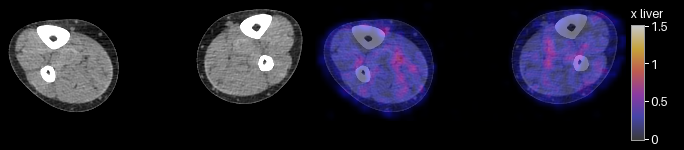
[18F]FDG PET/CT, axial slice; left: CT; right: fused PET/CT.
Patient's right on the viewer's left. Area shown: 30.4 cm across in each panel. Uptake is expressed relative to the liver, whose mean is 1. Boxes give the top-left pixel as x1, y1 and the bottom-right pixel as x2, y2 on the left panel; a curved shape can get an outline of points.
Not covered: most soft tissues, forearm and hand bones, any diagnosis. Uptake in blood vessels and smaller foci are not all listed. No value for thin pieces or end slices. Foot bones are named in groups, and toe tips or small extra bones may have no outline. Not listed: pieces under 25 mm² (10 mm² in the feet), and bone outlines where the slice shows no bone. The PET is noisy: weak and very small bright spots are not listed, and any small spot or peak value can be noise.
Lower legs.
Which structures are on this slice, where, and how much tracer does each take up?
Outlined structures:
Left fibula: x1=258 y1=55 x2=273 y2=71
Right fibula: x1=40 y1=65 x2=55 y2=82
Left tibia: x1=240 y1=14 x2=271 y2=39; mean uptake 0.1 times the liver's
Right tibia: x1=37 y1=25 x2=69 y2=49; mean uptake 0.1 times the liver's